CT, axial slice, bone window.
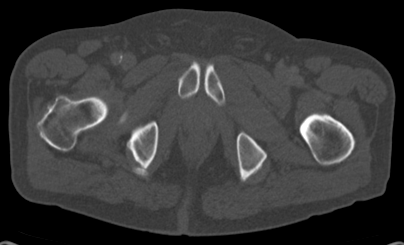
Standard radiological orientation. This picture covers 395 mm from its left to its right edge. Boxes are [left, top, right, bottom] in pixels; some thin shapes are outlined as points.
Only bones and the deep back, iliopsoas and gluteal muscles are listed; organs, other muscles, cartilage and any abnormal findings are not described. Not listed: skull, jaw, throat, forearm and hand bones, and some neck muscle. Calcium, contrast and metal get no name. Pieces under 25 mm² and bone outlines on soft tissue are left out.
Pelvic level.
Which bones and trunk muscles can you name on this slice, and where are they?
| Structure | Location |
|---|---|
| left ischium | [236, 131, 265, 181] |
| left pubic body | [205, 64, 225, 107] |
| right ischium | [126, 120, 158, 175] |
| right pubic bone | [177, 62, 199, 99] |
| left femur | [299, 112, 355, 165] |
| right femur | [37, 95, 109, 150] |
| left gluteus maximus | [205, 164, 365, 216] |
| right gluteus maximus | [29, 150, 175, 207] |
| left iliopsoas | [302, 93, 322, 112] |
| right iliopsoas | [79, 65, 108, 89] |